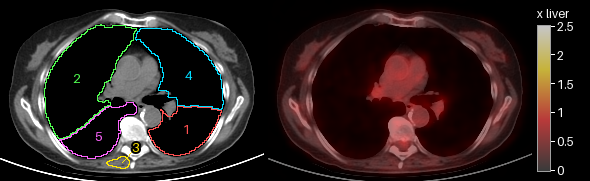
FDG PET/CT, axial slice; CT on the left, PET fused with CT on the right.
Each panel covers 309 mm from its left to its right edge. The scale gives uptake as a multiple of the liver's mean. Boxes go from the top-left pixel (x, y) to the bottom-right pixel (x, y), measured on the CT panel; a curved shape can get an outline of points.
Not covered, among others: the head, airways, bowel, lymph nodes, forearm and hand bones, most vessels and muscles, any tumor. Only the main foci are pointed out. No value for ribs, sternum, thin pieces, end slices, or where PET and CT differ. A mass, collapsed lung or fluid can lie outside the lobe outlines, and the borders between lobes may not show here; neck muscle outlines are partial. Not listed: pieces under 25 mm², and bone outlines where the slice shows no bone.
Thoracic level.
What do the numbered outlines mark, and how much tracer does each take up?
1: left lower lobe, mean uptake 0.1 times the liver's
2: right upper lobe, mean uptake 0.1 times the liver's
3: right deep back muscles
4: left upper lobe, mean uptake 0.1 times the liver's
5: right lower lobe, mean uptake 0.2 times the liver's
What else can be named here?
Aorta: (117, 55) to (139, 77) and (141, 106) to (161, 127); mean uptake 0.6 times the liver's
Pulmonary artery: (108, 56) to (156, 97) and (167, 102) to (175, 112); mean uptake 0.6 times the liver's
Left deep back muscles: (137, 156) to (164, 168); mean uptake 0.3 times the liver's
Left scapula: (226, 96) to (242, 122)
Right scapula: (21, 99) to (42, 128)
Sternum: (121, 15) to (147, 26)
Vertebrae (parts of two levels): (121, 118) to (146, 141) and (141, 146) to (147, 149) and (121, 148) to (148, 159)
Right ribs: (56, 44) to (67, 57) and (40, 70) to (47, 83) and (39, 96) to (44, 112) and (49, 131) to (73, 160)
Left ribs: (196, 43) to (207, 51) and (216, 63) to (222, 73) and (223, 83) to (228, 99) and (204, 118) to (222, 150) and (147, 140) to (158, 153)